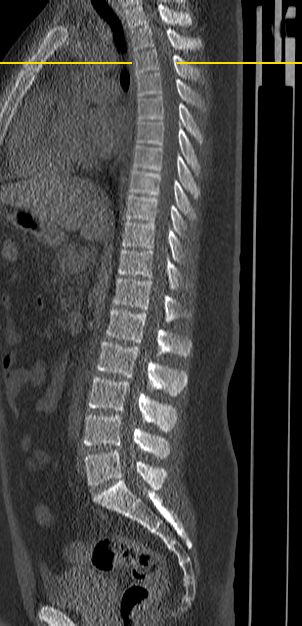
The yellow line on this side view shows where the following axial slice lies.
The slice is at T3.
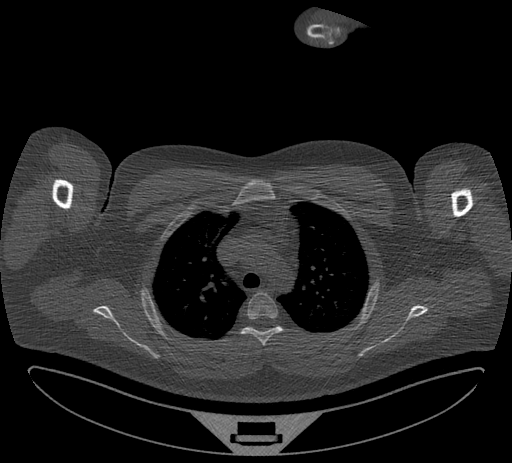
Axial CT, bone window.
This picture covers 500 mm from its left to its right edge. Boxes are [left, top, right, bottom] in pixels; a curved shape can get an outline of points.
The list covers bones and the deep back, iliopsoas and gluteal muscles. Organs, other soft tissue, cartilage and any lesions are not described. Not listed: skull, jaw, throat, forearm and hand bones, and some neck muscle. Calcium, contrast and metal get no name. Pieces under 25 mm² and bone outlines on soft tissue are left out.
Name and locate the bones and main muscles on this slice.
The T3 vertebra is at [248, 292, 277, 319] and outline 248,326 260,332 268,331 277,326 280,326 283,330 269,336 263,344 251,333 240,333 241,329. Left 2nd rib at [321, 197, 345, 214]. Left 3rd rib: outline 375,281 377,283 377,294 373,308 365,318 365,322 361,322 356,328 354,328 356,328 360,323 361,314 363,313 361,311 365,307 366,298 368,297 368,294 371,291. The right 2nd rib is at [161, 212, 189, 240]. The right 3rd rib is at outline 144,288 150,295 160,323 160,330 170,339 166,339 152,325 144,311 141,299 141,291. The sternum is at [233, 179, 274, 205]. Left humerus: [451, 187, 473, 217]. The right humerus is at [51, 178, 73, 209]. Left scapula at outline 415,305 424,306 427,310 410,318 388,340 361,355 359,354 363,349 392,335 403,324 410,309. The right scapula is at outline 102,305 109,308 123,331 135,341 147,346 158,356 155,357 127,338 111,319 93,311. The left deep back muscles are at [269, 335, 302, 362]. The right deep back muscles are at [226, 337, 259, 365].